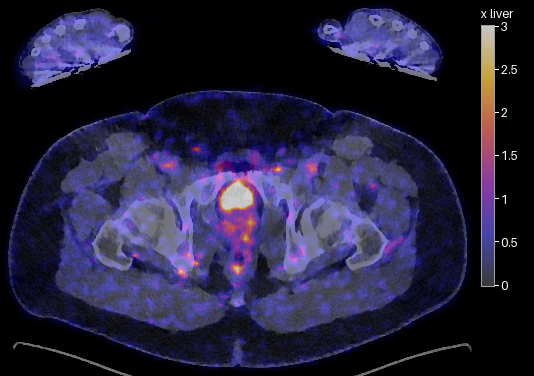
PET/CT with FDG, axial slice; fused image.
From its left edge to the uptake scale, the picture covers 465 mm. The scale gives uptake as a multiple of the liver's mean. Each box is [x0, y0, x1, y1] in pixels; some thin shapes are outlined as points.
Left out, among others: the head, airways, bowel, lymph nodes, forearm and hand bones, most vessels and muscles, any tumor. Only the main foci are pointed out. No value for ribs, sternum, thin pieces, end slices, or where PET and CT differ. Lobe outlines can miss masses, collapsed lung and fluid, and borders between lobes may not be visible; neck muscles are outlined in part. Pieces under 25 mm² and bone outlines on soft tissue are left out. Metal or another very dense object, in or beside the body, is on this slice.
Pelvis.
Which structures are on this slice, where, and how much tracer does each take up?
On this slice:
- Bladder: [223, 189, 254, 214]; peak above the display maximum of 3 x liver
- Right femoral artery: [154, 153, 165, 163]
- Left femoral vein: [299, 160, 311, 175]
- Right femoral vein: [163, 156, 179, 169]
- Left gluteus maximus: [256, 255, 408, 329]; about 0.3 x liver
- Right gluteus maximus: [65, 258, 219, 328]; about 0.3 x liver
- Right gluteus medius: [72, 215, 91, 246]; about 0.4 x liver
- Left iliopsoas muscle: [322, 160, 358, 208]; about 0.3 x liver
- Right iliopsoas muscle: [126, 158, 158, 191]; about 0.2 x liver
- Left acetabulum, ischium and pubis: outline 250,169 272,175 288,186 299,202 295,230 305,232 322,246 322,253 312,257 299,273 284,270 289,202 281,199 277,207 264,204 255,189 241,181 243,172; about 0.5 x liver
- Right acetabulum, ischium and pubis: outline 227,169 236,172 236,179 220,189 214,202 199,208 196,202 189,203 193,267 181,273 155,250 157,243 183,228 175,199 195,180; about 0.5 x liver
- Coccyx or lowest sacrum: [232, 298, 242, 305]
- Left femur: [303, 199, 388, 270]; about 0.3 x liver
- Right femur: [92, 199, 176, 270]; about 0.2 x liver
Further areas of uptake in the abdomen or pelvis: [243, 234, 248, 240]; up to 2.6 x liver.